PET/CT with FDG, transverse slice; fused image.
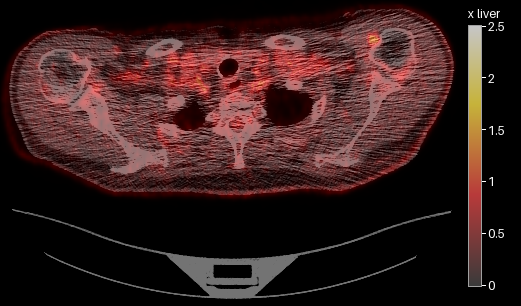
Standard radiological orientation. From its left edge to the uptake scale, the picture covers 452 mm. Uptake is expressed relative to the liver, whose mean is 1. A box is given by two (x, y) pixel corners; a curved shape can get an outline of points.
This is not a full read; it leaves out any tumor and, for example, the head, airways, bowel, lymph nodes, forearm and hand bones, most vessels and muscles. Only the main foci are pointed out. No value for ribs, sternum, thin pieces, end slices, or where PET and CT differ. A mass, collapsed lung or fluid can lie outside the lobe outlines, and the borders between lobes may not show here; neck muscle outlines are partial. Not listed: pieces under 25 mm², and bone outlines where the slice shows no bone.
The slice passes through the thoracic inlet.
[{"structure": "left upper lobe", "location": "(271, 96)-(305, 122)"}, {"structure": "right upper lobe", "location": "(182, 114)-(194, 124)"}, {"structure": "left thyroid lobe", "location": "(225, 50)-(249, 67)"}, {"structure": "right thyroid lobe", "location": "(204, 49)-(224, 66)"}, {"structure": "left deep back muscles", "location": "(245, 135)-(275, 165)", "uptake": "mean uptake 0.3 times the liver's"}, {"structure": "right deep back muscles", "location": "(201, 137)-(232, 166)", "uptake": "mean uptake 0.3 times the liver's"}, {"structure": "left clavicle", "location": "(262, 35)-(305, 50)", "uptake": "mean uptake 0.4 times the liver's"}, {"structure": "right clavicle", "location": "(146, 39)-(182, 56)", "uptake": "mean uptake 0.3 times the liver's"}, {"structure": "left humerus", "location": "(368, 28)-(416, 80)", "uptake": "mean uptake 0.3 times the liver's"}, {"structure": "right humerus", "location": "(38, 49)-(91, 103)", "uptake": "mean uptake 0.3 times the liver's"}, {"structure": "left scapula", "location": "outline (376, 70) (398, 81) (400, 88) (386, 96) (372, 122) (358, 138) (352, 152) (356, 161) (345, 165) (317, 161) (317, 154) (329, 154) (346, 145) (362, 126) (368, 113) (367, 92) (371, 73)", "uptake": "mean uptake 0.4 times the liver's"}, {"structure": "right scapula", "location": "outline (89, 85) (106, 98) (119, 134) (140, 150) (154, 152) (164, 148) (165, 163) (152, 162) (131, 172) (112, 169) (127, 163) (121, 147) (92, 126) (84, 111) (69, 109) (69, 104)", "uptake": "mean uptake 0.4 times the liver's"}, {"structure": "vertebrae (parts of two levels)", "location": "(221, 93)-(252, 109) and outline (239, 110) (249, 110) (260, 128) (243, 144) (243, 165) (238, 168) (232, 144) (213, 128) (222, 112)", "uptake": "mean uptake 0.5 times the liver's"}, {"structure": "right ribs", "location": "(168, 95)-(183, 108) and (206, 112)-(216, 120) and (159, 124)-(177, 134)"}, {"structure": "left ribs", "location": "(286, 81)-(301, 88) and (312, 96)-(324, 120) and (255, 104)-(264, 115) and (276, 138)-(291, 141)"}]